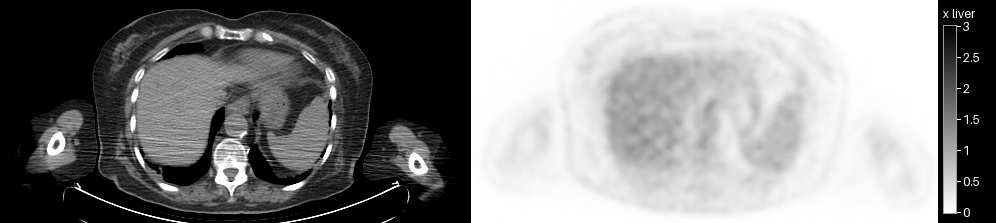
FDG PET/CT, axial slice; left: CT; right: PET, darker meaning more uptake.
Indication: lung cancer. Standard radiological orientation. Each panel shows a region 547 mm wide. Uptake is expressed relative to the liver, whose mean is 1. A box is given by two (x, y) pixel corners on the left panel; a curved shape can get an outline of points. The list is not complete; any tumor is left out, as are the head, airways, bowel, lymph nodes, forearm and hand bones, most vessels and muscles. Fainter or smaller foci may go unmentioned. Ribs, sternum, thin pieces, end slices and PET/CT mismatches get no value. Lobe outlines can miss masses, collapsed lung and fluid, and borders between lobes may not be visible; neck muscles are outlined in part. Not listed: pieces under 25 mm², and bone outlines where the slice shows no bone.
Level of the lung bases and upper abdomen.
[{"structure": "liver", "location": "(137, 54)-(251, 165)", "uptake": "here 1.0 times the whole liver's mean"}, {"structure": "lower lobe of the left lung", "location": "outline (254, 145) (276, 179) (287, 180) (304, 173) (307, 175) (294, 183) (274, 183) (261, 178) (253, 170) (249, 160) (249, 150)"}, {"structure": "lower lobe of the right lung", "location": "outline (222, 108) (223, 120) (212, 138) (210, 162) (206, 171) (188, 184) (170, 183) (163, 179) (157, 170) (165, 167) (192, 167) (201, 160) (210, 143) (213, 117)"}, {"structure": "middle lobe of the right lung", "location": "(163, 43)-(196, 57)"}, {"structure": "spleen", "location": "(267, 97)-(328, 170)", "uptake": "about 0.8 x liver"}, {"structure": "stomach with its contents", "location": "(261, 90)-(289, 128)", "uptake": "about 0.3 x liver"}, {"structure": "heart muscle", "location": "(284, 65)-(305, 75)"}, {"structure": "right ventricle", "location": "(250, 53)-(288, 73)"}, {"structure": "aorta", "location": "(225, 112)-(247, 135)", "uptake": "about 0.8 x liver"}, {"structure": "IVC", "location": "(212, 95)-(223, 106)"}, {"structure": "left paraspinal muscles", "location": "(236, 185)-(279, 201)", "uptake": "about 0.3 x liver"}, {"structure": "right paraspinal muscles", "location": "(185, 185)-(226, 201)", "uptake": "about 0.3 x liver"}, {"structure": "left humerus", "location": "(409, 153)-(426, 174)", "uptake": "about 0.2 x liver"}, {"structure": "right humerus", "location": "(47, 132)-(64, 155)", "uptake": "about 0.2 x liver"}, {"structure": "sternum", "location": "(219, 29)-(245, 38)"}, {"structure": "vertebrae (parts of two levels)", "location": "(214, 139)-(246, 179) and (216, 179)-(245, 194)"}, {"structure": "right ribs", "location": "(153, 49)-(166, 60) and (135, 68)-(144, 82) and (132, 89)-(137, 102) and (131, 116)-(134, 131) and (135, 148)-(143, 167) and (159, 183)-(178, 190)"}, {"structure": "left ribs", "location": "(303, 52)-(315, 63) and (326, 69)-(334, 82) and (331, 87)-(335, 99) and (331, 115)-(335, 129) and (322, 145)-(331, 162) and (283, 181)-(304, 190)"}]